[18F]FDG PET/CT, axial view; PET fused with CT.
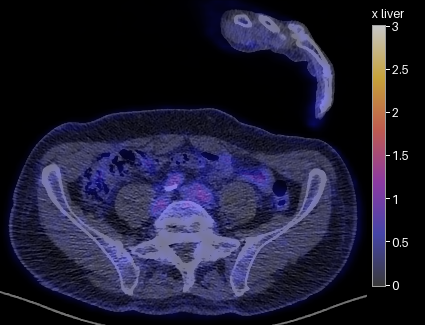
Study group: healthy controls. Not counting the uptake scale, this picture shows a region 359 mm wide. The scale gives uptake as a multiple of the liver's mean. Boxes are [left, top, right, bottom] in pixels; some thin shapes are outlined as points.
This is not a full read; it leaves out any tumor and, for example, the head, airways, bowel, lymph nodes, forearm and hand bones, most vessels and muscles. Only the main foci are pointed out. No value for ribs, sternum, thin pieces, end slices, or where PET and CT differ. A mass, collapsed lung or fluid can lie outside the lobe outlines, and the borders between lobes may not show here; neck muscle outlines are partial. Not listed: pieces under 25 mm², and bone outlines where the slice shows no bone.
Pelvic level.
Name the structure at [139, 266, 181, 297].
Right deep back muscles, mean uptake 0.2 times the liver's.
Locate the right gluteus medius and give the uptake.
Outline 39,193 43,193 53,208 106,256 115,269 115,279 97,274 53,242 40,223; mean uptake 0.2 times the liver's.
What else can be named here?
Right iliacus: outline 73,206 79,207 96,218 103,219 118,234 107,234 91,225 74,211
Left iliac vein: [181, 184, 209, 203]
Left common iliac artery: [197, 184, 213, 200]
Left gluteus maximus: [261, 283, 270, 288]
Right ilium: outline 51,163 58,166 64,197 75,214 88,226 120,241 138,267 138,279 132,294 122,289 119,273 110,258 54,205 42,183 42,170; mean uptake 0.4 times the liver's
Left iliacus: [250, 213, 290, 234] and [296, 187, 303, 209]
Sacrum: [130, 229, 243, 282]; mean uptake 0.3 times the liver's
Left psoas: [217, 183, 255, 220]; mean uptake 0.2 times the liver's
Vertebra: [156, 201, 212, 228]; mean uptake 0.5 times the liver's
Right gluteus maximus: [88, 276, 115, 292]
Right psoas: [116, 184, 155, 223]; mean uptake 0.2 times the liver's
Left ilium: outline 314,167 326,175 318,202 300,222 258,250 247,273 246,291 241,295 234,294 230,283 231,270 247,242 245,240 248,236 280,229 298,214 307,191 308,175; mean uptake 0.4 times the liver's
Left gluteus medius: outline 324,196 329,203 329,215 320,240 289,265 263,279 254,279 254,264 261,253 303,223; mean uptake 0.2 times the liver's
Right iliac artery: [164, 173, 183, 191]
Left deep back muscles: [196, 267, 227, 299]; mean uptake 0.3 times the liver's
Right iliac vein: [154, 193, 169, 212]